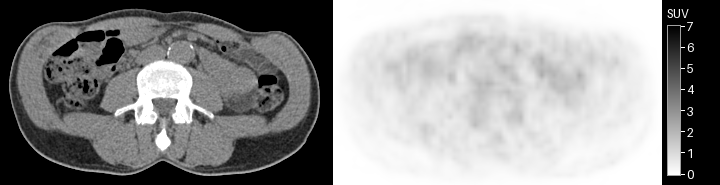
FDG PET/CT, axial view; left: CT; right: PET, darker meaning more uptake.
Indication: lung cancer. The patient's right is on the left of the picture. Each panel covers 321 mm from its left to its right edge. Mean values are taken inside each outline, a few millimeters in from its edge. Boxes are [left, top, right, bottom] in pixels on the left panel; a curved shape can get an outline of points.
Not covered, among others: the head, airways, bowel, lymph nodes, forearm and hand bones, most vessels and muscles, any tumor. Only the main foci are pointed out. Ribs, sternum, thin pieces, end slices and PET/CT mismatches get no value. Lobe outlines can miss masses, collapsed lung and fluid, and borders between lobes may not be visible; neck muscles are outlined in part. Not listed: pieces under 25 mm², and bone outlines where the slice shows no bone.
Abdominal level.
[{"structure": "aorta", "location": "[167, 41, 192, 62]", "uptake": "SUVmean 1.3"}, {"structure": "inferior vena cava", "location": "[158, 49, 163, 55]"}, {"structure": "left deep back muscles", "location": "[171, 121, 230, 163]", "uptake": "SUVmean 0.6"}, {"structure": "right deep back muscles", "location": "[96, 118, 155, 165]", "uptake": "SUVmean 0.7"}, {"structure": "left psoas", "location": "[193, 70, 221, 109]", "uptake": "SUVmean 1.0"}, {"structure": "right psoas", "location": "[104, 70, 135, 108]", "uptake": "SUVmean 0.8"}, {"structure": "vertebrae (parts of two levels)", "location": "[115, 61, 212, 122] and [142, 112, 157, 123] and [173, 112, 184, 122] and [156, 130, 169, 149]", "uptake": "SUVmean 1.4"}]